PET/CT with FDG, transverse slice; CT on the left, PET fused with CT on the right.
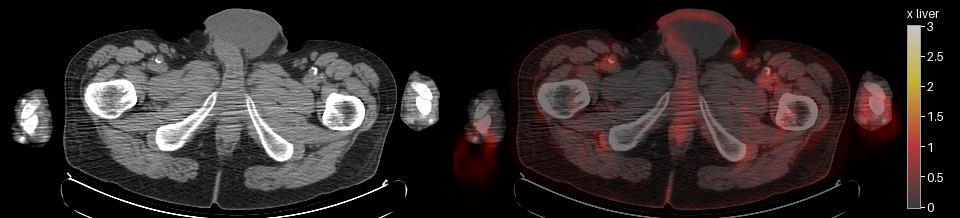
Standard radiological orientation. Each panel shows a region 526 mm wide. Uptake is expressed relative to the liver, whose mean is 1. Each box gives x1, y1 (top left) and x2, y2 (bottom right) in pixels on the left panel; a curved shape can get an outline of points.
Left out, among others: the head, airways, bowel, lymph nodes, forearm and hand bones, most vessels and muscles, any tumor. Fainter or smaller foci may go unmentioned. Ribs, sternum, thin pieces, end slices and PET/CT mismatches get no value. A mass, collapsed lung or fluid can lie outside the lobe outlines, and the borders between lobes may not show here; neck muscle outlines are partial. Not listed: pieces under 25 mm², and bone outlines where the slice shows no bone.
The slice passes through the pelvis.
[{"structure": "left gluteus maximus", "location": "x1=246 y1=141 x2=347 y2=189", "uptake": "mean uptake 0.2 times the liver's"}, {"structure": "right gluteus maximus", "location": "x1=98 y1=126 x2=196 y2=179", "uptake": "mean uptake 0.2 times the liver's"}, {"structure": "left iliopsoas", "location": "x1=323 y1=88 x2=330 y2=95"}, {"structure": "right iliopsoas", "location": "x1=127 y1=68 x2=145 y2=86", "uptake": "mean uptake 0.1 times the liver's"}, {"structure": "left inferior pubic (ischiopubic) ramus and ischium", "location": "outline 246,96 251,99 267,126 292,145 292,153 287,159 276,160 266,151 247,110", "uptake": "mean uptake 0.1 times the liver's"}, {"structure": "right inferior pubic (ischiopubic) ramus and ischium", "location": "outline 215,92 212,107 183,143 173,150 162,150 156,142 157,129 183,121 201,108 206,99", "uptake": "mean uptake 0.1 times the liver's"}, {"structure": "left femur", "location": "x1=323 y1=93 x2=364 y2=131", "uptake": "mean uptake 0.3 times the liver's"}, {"structure": "right femur", "location": "x1=85 y1=80 x2=136 y2=118", "uptake": "mean uptake 0.1 times the liver's"}]